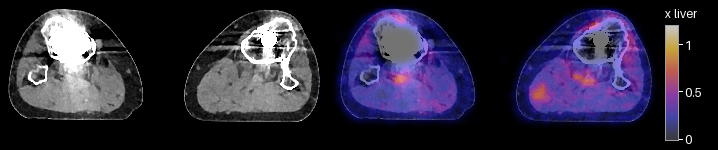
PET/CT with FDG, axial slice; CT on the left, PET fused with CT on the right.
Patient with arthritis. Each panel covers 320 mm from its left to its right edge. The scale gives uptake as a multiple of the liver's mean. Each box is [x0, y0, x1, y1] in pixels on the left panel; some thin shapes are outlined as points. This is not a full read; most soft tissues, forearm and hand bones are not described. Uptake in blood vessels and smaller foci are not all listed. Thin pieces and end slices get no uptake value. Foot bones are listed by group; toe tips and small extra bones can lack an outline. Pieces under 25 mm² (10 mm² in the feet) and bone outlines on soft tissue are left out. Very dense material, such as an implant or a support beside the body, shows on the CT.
Lower legs.
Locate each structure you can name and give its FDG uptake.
The left fibula is at [281, 72, 297, 89]. Right fibula: [29, 67, 46, 83]. Left tibia [241, 16, 295, 65]: about 0.1 x liver. Right tibia [43, 15, 95, 65]: about 0.1 x liver.